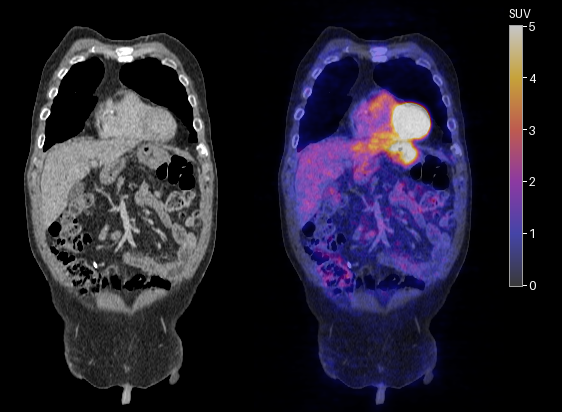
PET/CT with FDG, coronal slice; CT on the left, PET fused with CT on the right.
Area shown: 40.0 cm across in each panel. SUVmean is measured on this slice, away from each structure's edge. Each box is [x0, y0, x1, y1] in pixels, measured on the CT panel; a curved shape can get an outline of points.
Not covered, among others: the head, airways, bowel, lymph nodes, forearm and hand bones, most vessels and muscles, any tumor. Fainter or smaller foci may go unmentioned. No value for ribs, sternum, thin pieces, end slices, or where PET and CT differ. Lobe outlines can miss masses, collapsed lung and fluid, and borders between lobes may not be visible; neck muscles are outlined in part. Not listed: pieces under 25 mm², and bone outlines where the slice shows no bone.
The plane lies in the front part of the trunk.
[{"structure": "gallbladder", "location": "[68, 182, 83, 199]", "uptake": "SUVmean about 1.7"}, {"structure": "liver", "location": "[40, 139, 137, 227]", "uptake": "SUVmean about 1.8"}, {"structure": "right middle lobe", "location": "[43, 97, 96, 151]", "uptake": "SUVmean about 0.3"}, {"structure": "left upper lobe", "location": "outline 147,60 154,60 159,66 168,67 175,73 176,80 184,88 186,102 191,109 191,128 195,133 196,141 189,141 190,131 188,127 168,104 159,100 150,100 147,96 140,95 120,80 120,73 123,67 140,64", "uptake": "SUVmean about 0.3"}, {"structure": "right upper lobe", "location": "[56, 60, 102, 98]", "uptake": "SUVmean about 0.4"}, {"structure": "pancreas", "location": "[117, 178, 122, 186]"}, {"structure": "stomach", "location": "[136, 144, 168, 169] and [101, 157, 126, 181]", "uptake": "SUVmean about 3.5"}, {"structure": "myocardium", "location": "[141, 107, 177, 141]", "uptake": "over SUV 5, where the scale ends"}, {"structure": "left ventricle", "location": "[152, 112, 173, 138]", "uptake": "over SUV 5, where the scale ends"}, {"structure": "right ventricle", "location": "[103, 92, 149, 141]", "uptake": "SUVmean about 2.5"}, {"structure": "portal and splenic vein", "location": "[89, 161, 97, 166]"}, {"structure": "sternum", "location": "[116, 47, 132, 61]"}, {"structure": "right ribs", "location": "[70, 58, 78, 63] and [58, 69, 67, 78] and [49, 88, 57, 96] and [40, 109, 50, 119] and [39, 135, 44, 147]"}, {"structure": "left ribs", "location": "[178, 77, 186, 85] and [187, 96, 194, 106] and [193, 120, 200, 130] and [197, 144, 206, 154]"}]